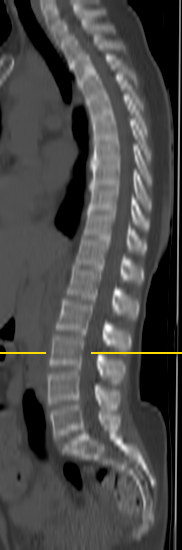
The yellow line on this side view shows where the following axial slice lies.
The slice is at L3.
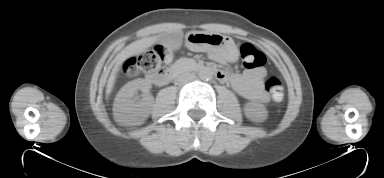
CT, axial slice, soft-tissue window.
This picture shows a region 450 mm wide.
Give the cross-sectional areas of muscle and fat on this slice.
Skeletal muscle: 103 cm², mean density 29 HU
Subcutaneous fat: 105 cm², mean density -96 HU
Visceral fat: 38 cm²